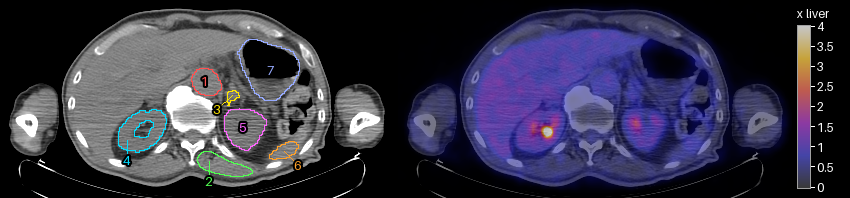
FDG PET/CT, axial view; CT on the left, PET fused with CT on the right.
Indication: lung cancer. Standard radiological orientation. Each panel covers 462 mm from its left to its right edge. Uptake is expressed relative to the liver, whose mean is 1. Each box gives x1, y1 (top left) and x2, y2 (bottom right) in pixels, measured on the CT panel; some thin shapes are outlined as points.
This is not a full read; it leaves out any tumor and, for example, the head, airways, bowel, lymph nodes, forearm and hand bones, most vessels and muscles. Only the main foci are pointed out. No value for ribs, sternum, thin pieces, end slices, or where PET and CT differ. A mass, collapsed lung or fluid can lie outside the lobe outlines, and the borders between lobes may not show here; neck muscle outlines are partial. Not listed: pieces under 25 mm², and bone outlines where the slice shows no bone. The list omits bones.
The slice passes through the abdomen.
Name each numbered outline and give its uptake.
1: aorta, mean uptake 0.8 times the liver's
2: left deep back muscles, mean uptake 0.3 times the liver's
3: left adrenal gland
4: right kidney, mean uptake 1.3 times the liver's
5: left kidney, mean uptake 1.2 times the liver's
6: spleen, mean uptake 0.7 times the liver's
7: stomach, mean uptake 0.3 times the liver's
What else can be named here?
Right adrenal gland: x1=148 y1=101 x2=159 y2=105
Liver: x1=76 y1=28 x2=247 y2=155; here 1.0 times the whole liver's mean
Right deep back muscles: x1=137 y1=151 x2=186 y2=173; mean uptake 0.4 times the liver's
Increased uptake in or close to the right kidney lies at x1=143 y1=125 x2=155 y2=138; peak over 4 x liver, where the scale ends.